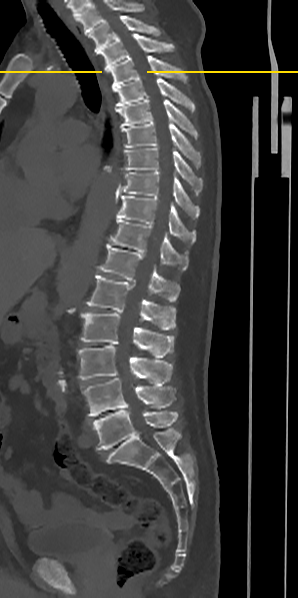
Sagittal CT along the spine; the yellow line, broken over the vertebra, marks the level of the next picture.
The slice is at T4.
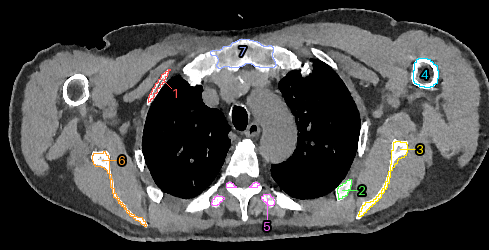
CT, axial slice, soft-tissue window.
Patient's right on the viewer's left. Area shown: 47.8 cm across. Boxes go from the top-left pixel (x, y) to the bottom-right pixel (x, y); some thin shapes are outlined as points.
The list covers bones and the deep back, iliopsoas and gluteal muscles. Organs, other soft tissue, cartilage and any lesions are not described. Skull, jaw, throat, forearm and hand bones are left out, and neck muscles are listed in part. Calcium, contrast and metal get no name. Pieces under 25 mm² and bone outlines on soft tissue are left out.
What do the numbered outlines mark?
1: right 2nd rib
2: left 4th rib
3: left scapula
4: left humerus
5: T5 vertebra
6: right scapula
7: sternum
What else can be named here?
T4 vertebra: (226, 140) to (259, 176) and outline (258, 186) (260, 186) (259, 192) (254, 193) (248, 199) (245, 208) (247, 219) (243, 221) (240, 200) (229, 192) (228, 188) (248, 190)
Left 1st rib: (285, 51) to (297, 67) and (301, 63) to (308, 73)
Left 2nd rib: (311, 48) to (334, 65)
Left 3rd rib: (358, 120) to (367, 155)
Left 5th rib: outline (261, 174) (272, 187) (304, 206) (305, 210) (288, 209) (278, 204) (269, 188) (259, 180)
Right 1st rib: (185, 56) to (204, 84)
Right 3rd rib: (135, 149) to (143, 168)
Right 4th rib: (146, 186) to (160, 201)
Right 5th rib: outline (224, 171) (225, 181) (222, 181) (212, 194) (205, 209) (179, 213) (184, 205) (202, 196) (212, 187)
Right humerus: (63, 73) to (88, 104)
Left deep back muscles: (249, 197) to (280, 218)
Right deep back muscles: (211, 196) to (239, 218)